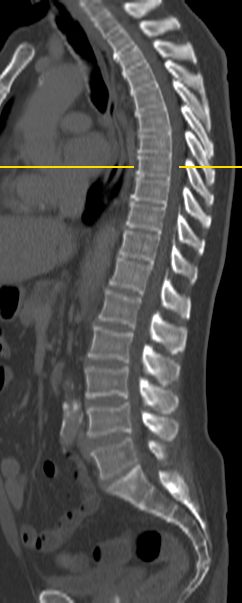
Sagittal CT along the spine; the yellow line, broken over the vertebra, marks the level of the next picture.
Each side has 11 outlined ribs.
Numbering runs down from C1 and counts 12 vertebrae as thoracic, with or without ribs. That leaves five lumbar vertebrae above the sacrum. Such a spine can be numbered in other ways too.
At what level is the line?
The line crosses the T8 vertebral body.
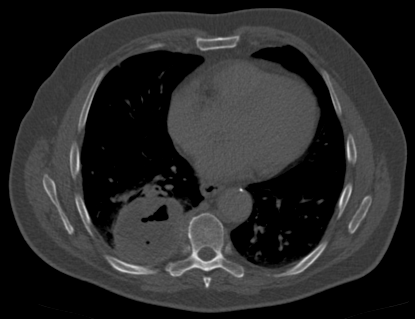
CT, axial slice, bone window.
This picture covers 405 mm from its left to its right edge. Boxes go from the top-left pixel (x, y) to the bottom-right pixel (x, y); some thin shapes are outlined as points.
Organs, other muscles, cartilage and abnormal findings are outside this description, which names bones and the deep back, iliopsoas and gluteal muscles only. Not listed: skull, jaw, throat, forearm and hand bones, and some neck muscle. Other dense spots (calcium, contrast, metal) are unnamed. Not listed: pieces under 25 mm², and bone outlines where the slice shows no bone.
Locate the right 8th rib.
At (107, 257) to (159, 274) and (181, 245) to (189, 255) and (164, 262) to (172, 271).
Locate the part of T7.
At (203, 277) to (210, 285).
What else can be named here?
Right deep back muscles: (155, 271) to (201, 288)
T8 vertebra: (170, 213) to (244, 276)
Right 5th rib: (78, 74) to (101, 130)
Left 5th rib: (322, 72) to (340, 114)
Left scapula: (348, 196) to (371, 233)
Sternum: (196, 35) to (239, 50)
Right 7th rib: (76, 195) to (92, 236)
Right scapula: outline (45, 175) (54, 182) (58, 203) (72, 227) (72, 233) (66, 229) (57, 207) (44, 189) (42, 181)
Left deep back muscles: (212, 271) to (252, 290)
Left 8th rib: outline (322, 243) (324, 243) (323, 250) (308, 267) (297, 273) (275, 276) (275, 274) (281, 274) (297, 265) and (224, 244) to (230, 254)
Left 7th rib: (336, 185) to (351, 219)
Right 6th rib: (70, 145) to (78, 179)
Left 6th rib: (347, 135) to (355, 164)